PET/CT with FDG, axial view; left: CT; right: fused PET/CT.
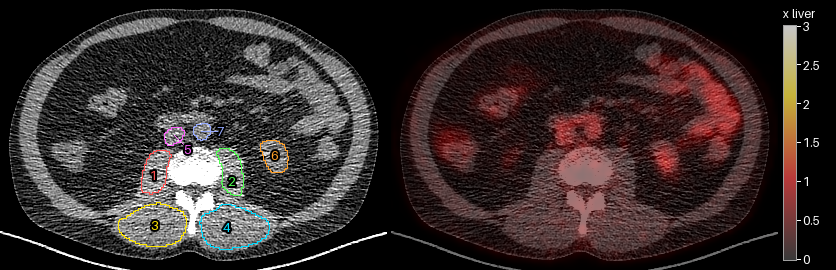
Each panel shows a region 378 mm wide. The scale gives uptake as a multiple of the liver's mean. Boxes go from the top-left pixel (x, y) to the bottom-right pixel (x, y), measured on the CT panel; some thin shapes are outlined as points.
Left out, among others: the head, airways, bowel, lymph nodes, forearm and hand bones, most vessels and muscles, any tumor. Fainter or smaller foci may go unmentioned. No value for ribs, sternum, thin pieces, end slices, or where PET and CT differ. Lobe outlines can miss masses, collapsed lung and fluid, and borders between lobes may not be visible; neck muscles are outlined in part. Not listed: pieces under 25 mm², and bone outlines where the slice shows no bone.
Abdomen.
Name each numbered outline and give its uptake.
1: right psoas, mean uptake 0.2 times the liver's
2: left psoas, mean uptake 0.2 times the liver's
3: right deep back muscles, mean uptake 0.2 times the liver's
4: left deep back muscles, mean uptake 0.2 times the liver's
5: inferior vena cava, mean uptake 0.8 times the liver's
6: left kidney
7: aorta, mean uptake 0.8 times the liver's
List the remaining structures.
Vertebrae (parts of two levels): (169, 147) to (220, 184) and (176, 190) to (185, 204) and (202, 191) to (214, 209) and (181, 198) to (195, 232) and (196, 198) to (208, 210); mean uptake 0.5 times the liver's